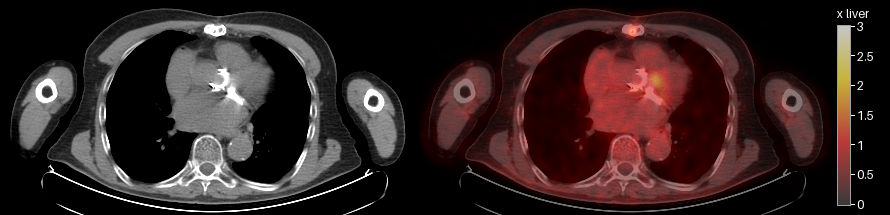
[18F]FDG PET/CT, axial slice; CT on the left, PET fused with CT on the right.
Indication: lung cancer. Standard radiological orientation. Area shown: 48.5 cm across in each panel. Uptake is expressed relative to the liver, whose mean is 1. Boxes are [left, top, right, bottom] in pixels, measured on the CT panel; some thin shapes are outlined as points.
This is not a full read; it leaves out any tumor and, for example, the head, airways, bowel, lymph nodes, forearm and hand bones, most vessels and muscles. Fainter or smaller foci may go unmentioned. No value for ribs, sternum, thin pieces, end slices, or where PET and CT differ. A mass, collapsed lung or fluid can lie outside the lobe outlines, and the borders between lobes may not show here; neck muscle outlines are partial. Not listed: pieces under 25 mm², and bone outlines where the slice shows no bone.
Thoracic level.
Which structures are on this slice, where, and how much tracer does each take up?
Left lower lobe [233, 124, 307, 182]: mean uptake 0.4 times the liver's. Right lower lobe [110, 119, 191, 182]: mean uptake 0.3 times the liver's. Right middle lobe [107, 34, 195, 142]: mean uptake 0.3 times the liver's. Left upper lobe, [254, 37, 309, 129], mean uptake 0.3 times the liver's. Right upper lobe at outline 168,30 185,33 172,33 165,38 148,63 119,67 142,43. Myocardium, [230, 63, 268, 106], mean uptake 1.0 times the liver's. Left atrium [176, 93, 246, 131]: mean uptake 0.8 times the liver's. The right atrium is at [165, 54, 192, 97], mean uptake 0.9 times the liver's. Left ventricle at [228, 80, 250, 98]. Right ventricle [213, 42, 248, 70]: mean uptake 0.7 times the liver's. Aorta [227, 134, 253, 161] and [194, 64, 208, 82]: mean uptake 0.8 times the liver's. Left deep back muscles at [209, 183, 245, 197]. Right deep back muscles at [175, 182, 201, 194]. Left humerus, [364, 89, 383, 111], mean uptake 0.2 times the liver's. The right humerus is at [36, 78, 56, 102], mean uptake 0.2 times the liver's. The sternum is at [204, 24, 225, 35]. The vertebrae (parts of two levels) are at [180, 135, 234, 187] and [202, 182, 208, 189], mean uptake 0.8 times the liver's. The right ribs are at [123, 42, 140, 58] and [104, 76, 112, 90] and [99, 107, 104, 123] and [102, 134, 109, 152] and outline 190,161 190,169 178,179 177,183 164,187 158,186 159,183 178,174 and [115, 167, 130, 184]. Left ribs: [292, 51, 304, 65] and [308, 81, 314, 94] and [310, 105, 316, 117] and [307, 125, 313, 139] and [292, 150, 306, 176] and outline 224,163 227,168 246,181 265,185 278,184 280,186 270,190 247,186 224,170 222,168.